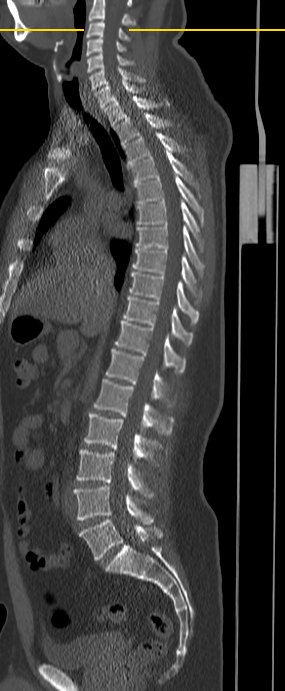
Sagittal CT along the spine; the yellow line, broken over the vertebra, marks the level of the next picture.
The line runs through the body of C3.
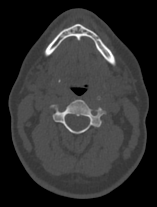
Axial CT, bone window.
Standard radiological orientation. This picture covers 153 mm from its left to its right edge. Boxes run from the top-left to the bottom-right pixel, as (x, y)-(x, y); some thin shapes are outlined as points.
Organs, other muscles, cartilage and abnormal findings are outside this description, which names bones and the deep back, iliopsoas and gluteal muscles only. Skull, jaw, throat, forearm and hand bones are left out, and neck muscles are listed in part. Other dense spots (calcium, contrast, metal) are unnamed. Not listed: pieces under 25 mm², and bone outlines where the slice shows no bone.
[{"structure": "C3 vertebra", "location": "(51, 99)-(104, 132)"}]